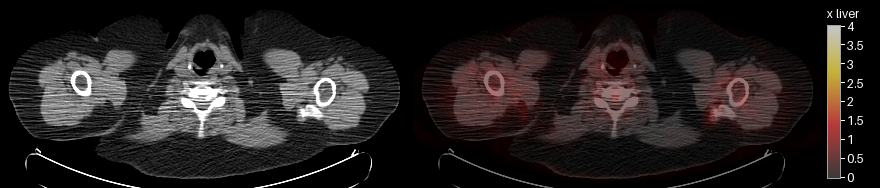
FDG PET/CT, axial view; CT on the left, PET fused with CT on the right.
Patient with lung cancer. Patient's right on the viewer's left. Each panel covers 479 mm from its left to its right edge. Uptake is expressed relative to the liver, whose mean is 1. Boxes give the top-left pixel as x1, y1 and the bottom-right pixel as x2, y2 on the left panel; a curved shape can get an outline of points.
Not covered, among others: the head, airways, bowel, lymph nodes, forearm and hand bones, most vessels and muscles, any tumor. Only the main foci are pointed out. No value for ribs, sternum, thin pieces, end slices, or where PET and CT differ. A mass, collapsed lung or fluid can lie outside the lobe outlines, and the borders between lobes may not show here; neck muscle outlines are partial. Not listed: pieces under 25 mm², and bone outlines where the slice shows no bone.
Level of the lower cervical spine.
Anatomy and uptake:
Left paraspinal muscles (part): x1=207 y1=111 x2=229 y2=132; about 0.1 x liver
Right paraspinal muscles (part): x1=172 y1=110 x2=195 y2=129; about 0.2 x liver
Left humerus: x1=314 y1=78 x2=335 y2=106; about 0.4 x liver
Right humerus: x1=71 y1=70 x2=90 y2=95; about 0.5 x liver
Left scapula: x1=305 y1=106 x2=320 y2=116
Cervical vertebrae (parts of three levels): x1=196 y1=82 x2=206 y2=85 and x1=181 y1=86 x2=226 y2=100 and outline 220,97 224,98 224,101 214,104 204,114 201,126 202,134 199,136 199,117 196,110 188,104 183,104 181,99 185,98 192,102 196,109 205,111 214,100